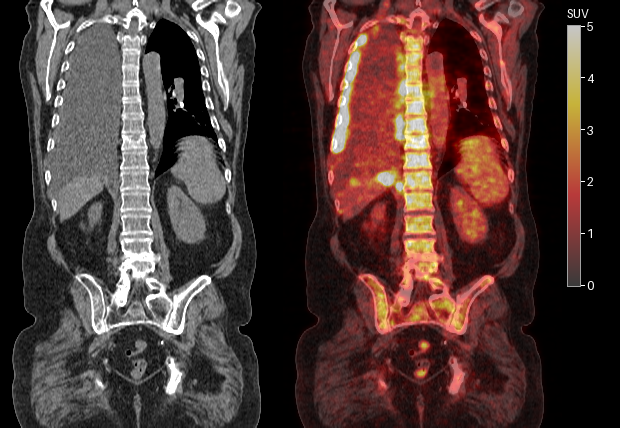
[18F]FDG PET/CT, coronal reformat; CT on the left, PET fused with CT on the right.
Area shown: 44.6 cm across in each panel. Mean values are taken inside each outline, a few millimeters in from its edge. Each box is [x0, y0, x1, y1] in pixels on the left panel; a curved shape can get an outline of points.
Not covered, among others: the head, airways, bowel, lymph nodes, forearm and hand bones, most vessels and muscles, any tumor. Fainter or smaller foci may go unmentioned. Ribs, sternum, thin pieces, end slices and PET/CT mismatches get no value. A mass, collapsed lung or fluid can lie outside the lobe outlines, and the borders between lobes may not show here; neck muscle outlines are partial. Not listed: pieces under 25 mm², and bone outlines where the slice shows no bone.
The plane lies in the back part of the trunk.
Left kidney, [167, 186, 205, 243], SUVmean 2.0. Right kidney, [87, 201, 100, 228], SUVmean 1.7. The liver is at [57, 171, 102, 221], SUVmean 1.7 outside the focus. Left lower lobe [155, 58, 216, 175] and [146, 47, 150, 52]: SUVmean 0.8. The left upper lobe is at outline 160,21 175,24 189,39 196,54 203,97 191,69 185,63 161,57 161,54 156,50 148,48 148,39 156,24, SUVmean 0.5. The spleen is at [170, 137, 225, 202], SUVmean 2.4. Aorta, [142, 51, 164, 149], SUVmean 1.8. Pulmonary artery at [176, 79, 182, 95]. Left deep back muscles, [139, 0, 156, 14], SUVmean 1.0. Right deep back muscles, [113, 0, 130, 14], SUVmean 1.0. The left gluteus maximus is at [187, 327, 238, 425], SUVmean 0.5. Right gluteus maximus [34, 310, 105, 423]: SUVmean 0.5. Left gluteus medius [186, 285, 222, 341]: SUVmean 0.8. Right gluteus medius, [67, 280, 89, 326], SUVmean 0.8. Left psoas [152, 212, 169, 279]: SUVmean 1.0. Right psoas, [107, 203, 117, 262], SUVmean 1.1. Left ilium, outline 203,274 208,276 210,281 200,292 191,297 186,304 182,331 180,333 167,331 166,327 173,311 173,297 185,291 191,283, SUVmean 2.4. Left ischium, [166, 357, 181, 393], SUVmean 1.8. The right ilium is at [74, 274, 104, 333], SUVmean 2.7. The right ischium is at [96, 379, 102, 388]. Sacrum, [104, 291, 172, 329], SUVmean 2.4. Left clavicle [192, 0, 214, 10]: SUVmean 1.1. Left humerus, [224, 0, 239, 18], SUVmean 0.4. Left scapula, outline 214,11 217,11 224,19 224,22 216,23 218,28 218,57 227,83 225,108 225,98 218,80 215,41 208,30 197,22 197,13 199,13 202,21 208,21, SUVmean 2.1. Right scapula outline 42,0 52,0 50,10 56,23 68,23 66,27 56,30 55,42 48,62 47,83 50,94 48,98 46,98 46,69 54,30 41,5: SUVmean 1.2. The vertebrae (parts of 17 levels) are at [132, 0, 137, 7] and [126, 8, 144, 18] and [115, 15, 128, 27] and [138, 19, 146, 31] and [121, 36, 139, 52] and [122, 53, 139, 67] and [122, 68, 138, 83] and [122, 84, 139, 98] and [122, 99, 142, 115] and [121, 116, 144, 132] and [121, 135, 146, 149] and [120, 152, 148, 168] and [119, 171, 149, 190] and [120, 191, 150, 211] and [120, 214, 151, 234] and [120, 238, 154, 256] and [118, 257, 158, 275] and [115, 272, 128, 292] and [145, 278, 163, 290], SUVmean 3.6 outside the foci. Right ribs: [104, 15, 114, 22] and [76, 21, 91, 31] and [117, 32, 122, 42] and [65, 43, 72, 53] and [61, 62, 67, 72] and [56, 81, 64, 89] and [54, 96, 61, 106] and [52, 115, 58, 127] and [47, 139, 53, 151] and [45, 171, 49, 183] and [52, 199, 55, 209]. Left ribs at [150, 23, 153, 27] and [187, 32, 197, 42] and [141, 36, 145, 42] and [197, 51, 203, 61] and [201, 68, 207, 76] and [202, 81, 208, 91] and [206, 98, 213, 110] and [211, 116, 218, 130] and [218, 139, 225, 151] and [226, 169, 229, 181] and [226, 203, 229, 213].
Increased uptake in the chest, right of the midline covers [49, 34, 83, 153] (peak above SUV 5, the top of the scale). A focus of increased uptake lies at the edge of the liver, at [94, 173, 111, 185]; peak above SUV 5, the top of the scale. Increased uptake in the chest, near the midline covers [111, 77, 144, 147] (peak above SUV 5, the top of the scale). Focal uptake in the spine, at [123, 175, 135, 187]: peak above SUV 5, the top of the scale. There is a focus of increased uptake in the chest, right of the midline, next to the spine (peak above SUV 5, the top of the scale), at [114, 53, 122, 72]. A focus of increased uptake lies in the spine, at [132, 173, 145, 185]; peak above SUV 5, the top of the scale.
There is also increased uptake at [112, 182, 120, 190] (peak above SUV 5, the top of the scale).